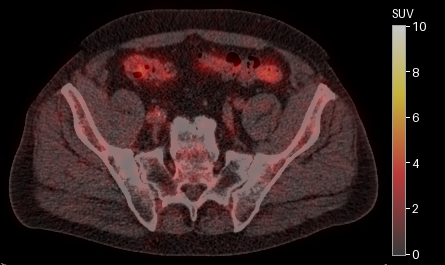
PET/CT with FDG, transverse slice; PET fused with CT.
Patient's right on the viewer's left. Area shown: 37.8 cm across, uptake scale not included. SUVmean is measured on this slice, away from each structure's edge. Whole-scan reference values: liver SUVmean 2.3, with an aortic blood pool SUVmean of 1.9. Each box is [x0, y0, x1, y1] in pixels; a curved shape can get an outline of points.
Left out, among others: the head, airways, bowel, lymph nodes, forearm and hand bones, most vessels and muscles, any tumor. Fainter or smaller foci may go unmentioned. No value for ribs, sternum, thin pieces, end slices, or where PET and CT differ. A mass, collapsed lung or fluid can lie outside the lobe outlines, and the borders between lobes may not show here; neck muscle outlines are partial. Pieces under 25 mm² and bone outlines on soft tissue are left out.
The slice passes through the pelvis.
Left iliac artery: [234, 99, 242, 108]. The right iliac artery is at [146, 113, 156, 120]. Left iliac vein at [223, 108, 233, 127]. The right iliac vein is at [151, 115, 159, 122]. Left deep back muscles [199, 206, 229, 233]: SUVmean about 0.7. Right deep back muscles, [160, 208, 187, 232], SUVmean about 0.8. Left gluteus maximus, [253, 197, 342, 233], SUVmean about 0.5. Right gluteus maximus [34, 190, 136, 235]: SUVmean about 0.5. The left gluteus medius is at [268, 114, 353, 202], SUVmean about 0.6. The right gluteus medius is at [36, 106, 116, 198], SUVmean about 0.7. Left gluteus minimus, outline 328,100 333,100 339,108 333,132 306,158 296,161 319,135 320,113, SUVmean about 0.9. Right gluteus minimus, outline 59,99 67,106 75,132 98,157 101,165 77,155 63,138 54,108, SUVmean about 0.8. Left iliopsoas [240, 83, 316, 152]: SUVmean about 0.8. Right iliopsoas, [77, 80, 142, 145], SUVmean about 0.8. The left ilium is at outline 320,83 332,91 333,98 322,106 318,135 309,147 287,163 262,197 258,210 236,232 231,216 233,194 248,179 251,159 256,154 278,153 291,141 316,98, SUVmean about 1.1. The right ilium is at outline 66,83 81,94 102,136 113,145 132,151 139,178 152,194 155,229 150,230 140,222 108,166 77,135 73,111 62,93, SUVmean about 1.0. Sacrum [136, 119, 250, 220]: SUVmean about 1.0.